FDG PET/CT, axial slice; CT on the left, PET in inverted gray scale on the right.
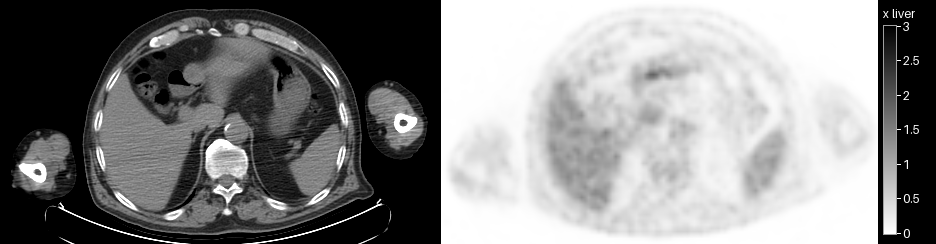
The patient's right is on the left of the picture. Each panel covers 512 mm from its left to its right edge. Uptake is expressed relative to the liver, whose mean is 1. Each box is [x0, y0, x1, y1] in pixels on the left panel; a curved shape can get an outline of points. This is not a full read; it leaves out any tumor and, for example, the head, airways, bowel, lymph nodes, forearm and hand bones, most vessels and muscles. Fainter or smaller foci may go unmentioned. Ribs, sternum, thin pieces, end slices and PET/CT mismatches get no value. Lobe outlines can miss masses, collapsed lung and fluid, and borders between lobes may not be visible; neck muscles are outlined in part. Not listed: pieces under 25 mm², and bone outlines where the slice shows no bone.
The slice passes through the abdomen.
Right adrenal gland at [192, 135, 196, 142]. Liver [101, 66, 239, 209] and [217, 39, 270, 60] and [197, 76, 205, 81]: mean uptake on this slice 1.1 times the whole liver's mean. Spleen [289, 125, 338, 195]: mean uptake 0.8 times the liver's. Stomach, [262, 52, 310, 136] and [184, 46, 253, 83], mean uptake 0.3 times the liver's. Aorta, [224, 116, 248, 142], mean uptake 0.7 times the liver's. The inferior vena cava is at [192, 121, 207, 131]. Portal and splenic vein at [177, 105, 193, 120] and [295, 140, 301, 148]. Left deep back muscles [234, 195, 275, 220]: mean uptake 0.3 times the liver's. Right deep back muscles [183, 196, 221, 224]: mean uptake 0.4 times the liver's. Left humerus, [394, 113, 416, 132], mean uptake 0.2 times the liver's. Right humerus, [20, 163, 46, 182], mean uptake 0.2 times the liver's. Vertebrae (parts of two levels) at [209, 140, 231, 148] and [206, 149, 247, 178] and [214, 184, 241, 203]. The right ribs are at [106, 70, 120, 89] and [94, 111, 101, 130] and [97, 148, 104, 169] and [115, 192, 136, 210] and [165, 210, 182, 219]. Left ribs at [323, 66, 338, 86] and [340, 104, 347, 124] and [337, 147, 345, 168] and [308, 189, 328, 204] and [267, 199, 285, 209].